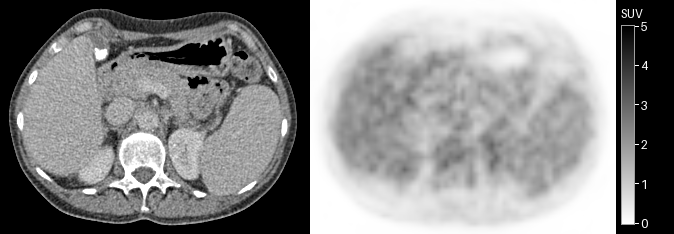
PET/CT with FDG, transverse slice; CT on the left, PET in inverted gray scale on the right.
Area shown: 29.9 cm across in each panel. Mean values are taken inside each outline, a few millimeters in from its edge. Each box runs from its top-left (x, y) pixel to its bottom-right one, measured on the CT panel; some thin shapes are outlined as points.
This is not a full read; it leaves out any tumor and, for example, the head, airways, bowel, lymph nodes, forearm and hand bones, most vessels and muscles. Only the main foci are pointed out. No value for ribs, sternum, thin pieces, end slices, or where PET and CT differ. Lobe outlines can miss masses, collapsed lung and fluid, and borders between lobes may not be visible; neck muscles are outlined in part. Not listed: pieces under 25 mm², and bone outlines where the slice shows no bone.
Abdominal level.
On this slice:
- Gallbladder: (94, 37) to (100, 44)
- Left kidney: (168, 128) to (204, 180); mean SUV 2.2
- Right kidney: (78, 145) to (113, 183); mean SUV 2.2
- Liver: (24, 36) to (102, 175); mean SUV 2.1
- Pancreas: outline (145, 65) (167, 68) (182, 80) (182, 99) (187, 114) (184, 121) (178, 121) (172, 106) (172, 94) (160, 83) (140, 79) (137, 87) (144, 93) (142, 95) (129, 95) (118, 90) (117, 77) (121, 73); mean SUV 1.7
- Spleen: (201, 85) to (281, 193); mean SUV 1.8
- Stomach with its contents: (120, 37) to (231, 75); mean SUV 0.8
- Aorta: (137, 110) to (159, 129); mean SUV 1.9
- IVC: (105, 97) to (134, 124); mean SUV 1.6
- Portal or splenic vein: (138, 79) to (168, 98)
- Left paraspinal muscles: (149, 190) to (210, 215); mean SUV 0.7
- Right paraspinal muscles: (75, 191) to (140, 212); mean SUV 0.6
- Right psoas muscle: (114, 164) to (119, 172)
- Vertebra: outline (140, 133) (159, 139) (165, 153) (162, 172) (179, 185) (168, 186) (164, 192) (154, 184) (149, 186) (144, 199) (147, 210) (141, 209) (143, 191) (140, 187) (131, 187) (126, 193) (122, 187) (109, 186) (126, 175) (120, 161) (123, 140); mean SUV 2.2
- Right ribs: (29, 71) to (36, 83) and (18, 113) to (22, 127) and (37, 168) to (50, 180) and (83, 190) to (94, 193)
- Left ribs: (268, 67) to (276, 79) and (282, 119) to (287, 133) and (240, 182) to (256, 192) and (195, 191) to (205, 196)